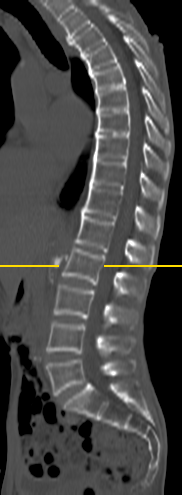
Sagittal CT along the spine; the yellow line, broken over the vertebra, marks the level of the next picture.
The slice is at L2.
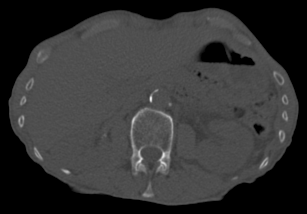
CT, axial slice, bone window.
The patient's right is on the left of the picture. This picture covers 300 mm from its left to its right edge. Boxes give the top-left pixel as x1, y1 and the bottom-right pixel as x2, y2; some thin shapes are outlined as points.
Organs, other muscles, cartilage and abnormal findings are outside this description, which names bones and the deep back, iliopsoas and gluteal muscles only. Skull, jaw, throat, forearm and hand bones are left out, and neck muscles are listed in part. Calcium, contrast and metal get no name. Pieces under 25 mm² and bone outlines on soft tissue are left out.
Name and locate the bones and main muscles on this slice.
Labeled structures:
Part of L1: x1=143 y1=184 x2=152 y2=197 and x1=157 y1=164 x2=162 y2=172 and x1=139 y1=164 x2=144 y2=171
L2: x1=130 y1=107 x2=173 y2=174
Left rib 7: x1=273 y1=72 x2=282 y2=85
Left rib 8: x1=282 y1=95 x2=287 y2=103
Left rib 9: x1=282 y1=112 x2=287 y2=120
Left rib 10: x1=279 y1=130 x2=284 y2=140
Left rib 11: x1=260 y1=157 x2=267 y2=168
Right rib 7: x1=37 y1=52 x2=44 y2=62
Right rib 8: x1=26 y1=78 x2=33 y2=89
Right rib 9: x1=20 y1=96 x2=25 y2=105
Right rib 10: x1=19 y1=115 x2=24 y2=126
Right rib 11: x1=34 y1=147 x2=42 y2=159
Left paraspinal muscles: x1=157 y1=169 x2=212 y2=200
Right paraspinal muscles: x1=93 y1=169 x2=142 y2=196
Left psoas muscle: x1=177 y1=124 x2=193 y2=157
Right psoas muscle: x1=111 y1=123 x2=127 y2=157